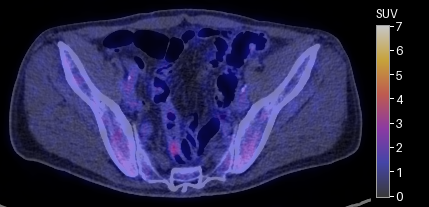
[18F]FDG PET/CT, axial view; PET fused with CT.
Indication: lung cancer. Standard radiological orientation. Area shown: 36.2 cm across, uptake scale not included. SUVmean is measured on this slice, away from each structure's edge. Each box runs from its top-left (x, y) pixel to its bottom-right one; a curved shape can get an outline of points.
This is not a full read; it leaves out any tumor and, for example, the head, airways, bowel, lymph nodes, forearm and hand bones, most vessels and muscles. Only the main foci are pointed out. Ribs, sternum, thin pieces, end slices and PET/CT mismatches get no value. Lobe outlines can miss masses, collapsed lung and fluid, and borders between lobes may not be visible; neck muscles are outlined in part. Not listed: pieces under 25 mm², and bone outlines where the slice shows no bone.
Pelvic level.
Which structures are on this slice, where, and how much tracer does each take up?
Left iliac artery at (240, 84) to (247, 94). Right iliac artery at (125, 61) to (135, 82). The left iliac vein is at (234, 94) to (247, 111). The right iliac vein is at (123, 83) to (135, 102). Left gluteus maximus outline (330, 132) (333, 140) (329, 147) (279, 163) (258, 176) (245, 179) (245, 175) (270, 152): SUVmean about 0.6. The right gluteus maximus is at outline (33, 123) (62, 132) (93, 149) (135, 182) (110, 179) (51, 150) (36, 136), SUVmean about 0.7. Left gluteus medius (273, 63) to (342, 143): SUVmean about 0.8. Right gluteus medius outline (34, 58) (42, 61) (45, 79) (61, 102) (101, 140) (99, 147) (83, 142) (67, 130) (54, 130) (33, 122) (26, 105) (26, 83) (29, 63): SUVmean about 0.7. Left gluteus minimus outline (322, 54) (329, 55) (335, 62) (315, 93) (298, 110) (282, 119) (283, 106) (302, 90) (310, 79) (314, 61): SUVmean about 1.0. Right gluteus minimus, outline (48, 49) (55, 51) (62, 76) (87, 104) (92, 119) (85, 119) (77, 113) (57, 90) (43, 59), SUVmean about 0.9. Left iliopsoas, (243, 37) to (309, 97), SUVmean about 0.8. Right iliopsoas (65, 35) to (122, 99): SUVmean about 0.8. Left ilium outline (314, 44) (318, 44) (318, 50) (306, 82) (279, 109) (266, 142) (249, 167) (236, 173) (233, 171) (234, 143) (239, 124) (251, 106) (273, 91) (297, 58): SUVmean about 1.5. The right ilium is at outline (60, 41) (75, 52) (88, 77) (103, 94) (118, 104) (129, 123) (135, 143) (135, 173) (123, 173) (106, 150) (93, 109) (66, 79) (57, 45), SUVmean about 1.5. The sacrum is at outline (136, 135) (151, 166) (163, 178) (167, 179) (177, 168) (199, 167) (204, 175) (210, 174) (233, 139) (230, 170) (223, 180) (210, 179) (200, 188) (189, 185) (184, 190) (180, 187) (172, 190) (164, 182) (151, 182) (141, 175), SUVmean about 1.4.